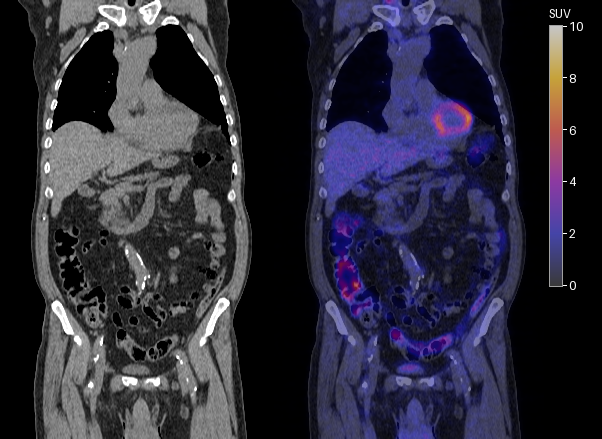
FDG PET/CT, coronal slice; left: CT; right: fused PET/CT.
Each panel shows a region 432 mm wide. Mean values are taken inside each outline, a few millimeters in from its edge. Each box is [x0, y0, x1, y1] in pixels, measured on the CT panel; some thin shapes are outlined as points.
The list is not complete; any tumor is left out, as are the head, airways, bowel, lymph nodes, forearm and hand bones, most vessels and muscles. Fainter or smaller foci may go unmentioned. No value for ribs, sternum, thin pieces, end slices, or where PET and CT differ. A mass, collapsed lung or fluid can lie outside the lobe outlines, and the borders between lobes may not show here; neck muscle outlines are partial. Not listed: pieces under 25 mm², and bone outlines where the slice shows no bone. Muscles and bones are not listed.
The plane lies in the middle of the trunk.
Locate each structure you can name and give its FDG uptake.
Urinary bladder: [122, 366, 136, 372]. Liver, [49, 131, 157, 217], SUVmean about 2.0. The right lower lobe is at [53, 126, 58, 130]. Right middle lobe [53, 96, 113, 130]: SUVmean about 0.4. Left upper lobe, [151, 24, 227, 136], SUVmean about 0.4. Right upper lobe [58, 30, 116, 100]: SUVmean about 0.3. Pancreas, outline 145,173 158,173 158,175 150,181 135,179 129,185 120,187 117,195 117,200 120,204 119,220 106,222 105,224 100,222 98,218 103,207 100,193 105,189 113,188 118,182 123,182 126,176 130,174, SUVmean about 1.2. The stomach is at [151, 154, 179, 168], SUVmean about 1.5. Myocardium outline 169,99 183,101 198,114 198,127 190,140 182,145 172,145 164,140 155,123 156,111 164,101: SUVmean about 3.1. The right atrium is at [107, 96, 133, 140], SUVmean about 1.2. Left ventricle, [166, 105, 193, 138], SUVmean about 2.8. The right ventricle is at [133, 96, 172, 149], SUVmean about 1.4. The aorta is at [116, 38, 156, 108] and [125, 242, 148, 277], SUVmean about 1.1. Left external iliac or femoral artery, outline 175,349 179,349 186,356 188,367 193,375 195,389 189,389 185,368 177,356 173,354, SUVmean about 1.2. Right external iliac artery at [93, 334, 102, 359]. The right common iliac artery is at [136, 278, 144, 294]. Right femoral artery at [87, 381, 92, 389]. Left external iliac or femoral vein [175, 360, 187, 387]: SUVmean about 0.9. The right external iliac or femoral vein is at [93, 345, 105, 387], SUVmean about 0.9. The portal and splenic vein is at [119, 184, 144, 192]. Pulmonary artery [140, 79, 161, 97]: SUVmean about 1.2.
There is a focus of increased uptake in the lower neck, right of the midline, next to the right clavicle (peak SUV 4.2 in this picture), at [111, 0, 119, 3].
There is also increased uptake at [64, 261, 76, 273], [78, 280, 85, 290], [68, 285, 77, 297] and [119, 334, 123, 337] (highest among them: peak SUV 5.7 in this picture), outside the named organs.